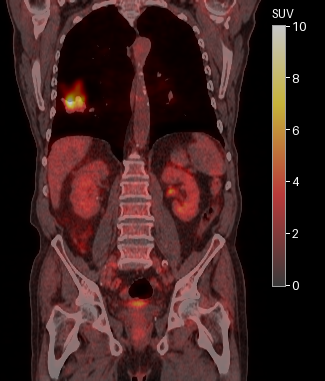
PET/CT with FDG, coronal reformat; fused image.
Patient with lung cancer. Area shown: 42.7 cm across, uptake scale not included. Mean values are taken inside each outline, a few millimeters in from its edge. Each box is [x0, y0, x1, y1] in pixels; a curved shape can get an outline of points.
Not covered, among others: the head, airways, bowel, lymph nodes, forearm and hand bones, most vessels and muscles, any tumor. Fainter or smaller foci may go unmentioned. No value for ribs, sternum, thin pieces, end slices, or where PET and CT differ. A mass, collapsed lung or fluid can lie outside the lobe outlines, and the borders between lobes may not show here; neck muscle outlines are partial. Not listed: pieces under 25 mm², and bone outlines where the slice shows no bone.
The plane lies in the back part of the trunk.
On this slice:
- Left kidney: [162, 167, 198, 220]; SUVmean 3.1
- Right kidney: [69, 161, 106, 217]; SUVmean 2.9
- Liver: [47, 135, 91, 207]; SUVmean 2.3
- Left lower lobe: [143, 53, 223, 144]; SUVmean 0.5
- Right lower lobe: [48, 56, 132, 159]; SUVmean 0.5
- Left upper lobe: [137, 8, 201, 61]; SUVmean 0.4
- Right upper lobe: [57, 6, 134, 85]; SUVmean 0.4
- Pancreas: [189, 169, 195, 172]
- Spleen: [188, 131, 225, 175] and [170, 152, 187, 164]; SUVmean 1.8
- Aorta: [132, 77, 150, 147] and [133, 38, 150, 65]; SUVmean 1.7
- Left iliac artery: [162, 259, 166, 266] and [168, 276, 172, 281]
- Right iliac artery: [100, 265, 107, 284]
- Left iliac vein: [151, 255, 159, 267] and [163, 276, 169, 284]
- Right iliac vein: [104, 255, 115, 284]; SUVmean 2.4
- Left gluteus medius: [214, 248, 231, 296]; SUVmean 1.3
- Right gluteus medius: [39, 250, 58, 311]; SUVmean 1.2
- Left gluteus minimus: [199, 259, 214, 301]; SUVmean 1.0
- Right gluteus minimus: [57, 259, 75, 303]; SUVmean 0.9
- Left iliopsoas: outline 152,176 158,184 162,205 175,229 176,239 178,240 179,262 183,263 193,251 201,250 208,238 211,238 206,254 182,277 174,275 169,261 157,243 154,226 156,218 151,209 153,197 149,192; SUVmean 1.1
- Right iliopsoas: outline 113,182 117,184 115,235 111,249 94,281 91,281 73,266 73,263 69,260 67,250 82,259 90,267 95,266 92,246 107,207 109,191; SUVmean 0.9
- Left ilium and acetabulum: outline 214,235 220,235 223,238 223,245 207,261 206,266 197,278 195,288 199,296 195,301 185,301 179,306 178,312 183,319 182,324 168,329 168,315 175,285 204,258; SUVmean 1.4
- Left ischium: [157, 336, 166, 354]; SUVmean 1.1
- Right ilium, acetabulum and ischium: outline 55,235 60,236 64,252 72,266 85,278 95,283 103,304 111,337 117,340 122,347 117,356 111,352 109,334 93,326 96,318 94,310 87,305 79,305 77,303 78,287 73,281 68,268 51,245; SUVmean 1.2
- Right clavicle: [69, 0, 74, 1]
- Left femur: [177, 298, 229, 374]; SUVmean 0.9
- Right femur: [46, 304, 97, 378]; SUVmean 0.9
- Left humerus: [204, 0, 235, 16]; SUVmean 1.0
- Right humerus: [24, 0, 49, 14]; SUVmean 0.8
- Left scapula: [219, 45, 231, 98] and [210, 13, 228, 29]; SUVmean 1.1
- Right scapula: [32, 58, 43, 110] and [32, 11, 49, 38] and [57, 0, 63, 5]; SUVmean 1.2
- Vertebrae (parts of 8 levels): [120, 2, 138, 14] and [124, 15, 134, 22] and [130, 154, 138, 157] and [123, 160, 147, 177] and [119, 182, 150, 198] and [118, 203, 153, 219] and [116, 223, 152, 239] and [118, 244, 152, 262]; SUVmean 2.0
- Right ribs: [92, 0, 118, 8] and [73, 17, 81, 23] and [60, 36, 64, 42] and [55, 51, 58, 59] and [53, 66, 56, 72] and [51, 79, 56, 85] and [51, 90, 56, 100] and [50, 107, 54, 119] and [46, 130, 50, 140] and [41, 156, 45, 164] and [43, 186, 45, 194]
- Left ribs: [144, 0, 165, 7] and [179, 13, 186, 20] and [193, 26, 198, 33] and [198, 39, 203, 48] and [202, 53, 207, 61] and [205, 66, 209, 74] and [207, 81, 212, 91] and [210, 98, 215, 108] and [217, 120, 221, 132] and [226, 152, 230, 160] and [226, 180, 230, 189]
On PET there is increased uptake at [168, 188, 173, 194] and [177, 205, 186, 211], in or next to the left kidney (highest among them: peak SUV 5.7 in this picture).
There is a focus of increased uptake in the right lung field, in or next to the right lower lobe (peak above SUV 10, the top of the scale), at [64, 83, 84, 110].
There is increased uptake at [131, 300, 143, 305] (peak SUV 5.5 in this picture).